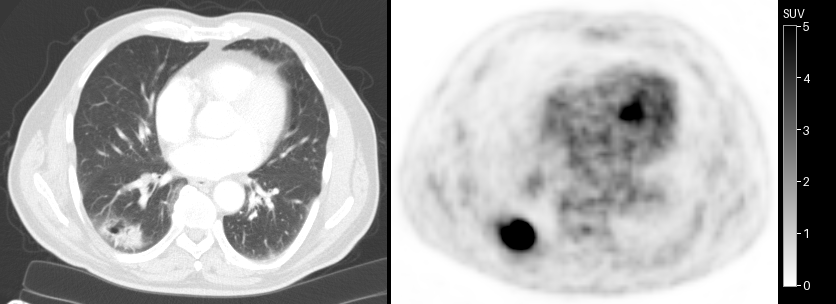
[18F]FDG PET/CT, transverse slice (lung window); left: CT; right: PET, darker meaning more uptake.
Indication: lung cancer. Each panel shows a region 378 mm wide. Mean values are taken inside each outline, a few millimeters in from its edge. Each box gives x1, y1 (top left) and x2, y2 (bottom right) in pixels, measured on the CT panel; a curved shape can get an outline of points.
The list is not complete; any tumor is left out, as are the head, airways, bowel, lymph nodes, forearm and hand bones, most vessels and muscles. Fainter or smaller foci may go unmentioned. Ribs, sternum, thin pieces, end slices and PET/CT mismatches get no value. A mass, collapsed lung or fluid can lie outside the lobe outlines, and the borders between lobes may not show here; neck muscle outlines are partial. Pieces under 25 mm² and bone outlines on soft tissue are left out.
Thoracic level.
On this slice:
- Left lower lobe: x1=222 y1=170 x2=320 y2=260; SUVmean 0.8
- Right lower lobe: x1=81 y1=158 x2=186 y2=246; SUVmean 0.9
- Right middle lobe: x1=73 y1=35 x2=208 y2=188; SUVmean 0.6
- Left upper lobe: x1=224 y1=38 x2=329 y2=183; SUVmean 0.6
- Myocardium: outline 258,75 275,76 288,95 285,128 274,146 261,157 256,150 272,131 278,111 275,93 268,88 261,89 243,117 235,117 227,111 227,106 239,92; SUVmean 3.5
- Left atrium: x1=172 y1=135 x2=255 y2=177; SUVmean 2.4
- Right atrium: x1=155 y1=78 x2=201 y2=143; SUVmean 2.4
- Left ventricle: x1=224 y1=89 x2=277 y2=149; SUVmean 3.1
- Right ventricle: x1=192 y1=59 x2=257 y2=105; SUVmean 1.8
- Aorta: x1=213 y1=181 x2=243 y2=211 and x1=196 y1=106 x2=225 y2=137; SUVmean 2.3
- Left deep back muscles: x1=202 y1=252 x2=237 y2=277; SUVmean 0.9
- Right deep back muscles: x1=152 y1=249 x2=191 y2=272; SUVmean 0.9
- Left scapula: x1=325 y1=197 x2=352 y2=228
- Right scapula: outline 36,174 45,182 67,224 59,219 49,201 36,187 34,181
- Sternum: x1=190 y1=25 x2=230 y2=40
- Vertebrae (parts of three levels): x1=181 y1=186 x2=214 y2=220 and x1=179 y1=235 x2=191 y2=242 and x1=198 y1=235 x2=212 y2=245 and x1=176 y1=240 x2=211 y2=257 and x1=195 y1=261 x2=200 y2=269
- Right ribs: x1=79 y1=53 x2=103 y2=86 and x1=67 y1=115 x2=72 y2=142 and x1=70 y1=167 x2=83 y2=222 and outline 174,223 179,227 179,233 155,256 135,262 127,262 119,257 146,252 169,233
- Left ribs: x1=306 y1=64 x2=322 y2=89 and x1=330 y1=110 x2=335 y2=137 and x1=323 y1=155 x2=331 y2=183 and outline 315,203 317,211 302,243 278,266 252,269 234,264 226,258 215,238 214,231 219,221 225,239 239,255 257,264 274,263 295,242
A focus of increased uptake lies in the right lung field, in or next to the right lower lobe, at x1=108 y1=219 x2=144 y2=250; peak above SUV 5, the top of the scale.